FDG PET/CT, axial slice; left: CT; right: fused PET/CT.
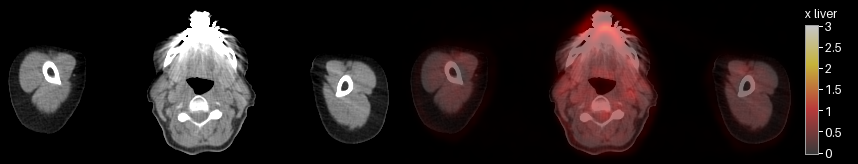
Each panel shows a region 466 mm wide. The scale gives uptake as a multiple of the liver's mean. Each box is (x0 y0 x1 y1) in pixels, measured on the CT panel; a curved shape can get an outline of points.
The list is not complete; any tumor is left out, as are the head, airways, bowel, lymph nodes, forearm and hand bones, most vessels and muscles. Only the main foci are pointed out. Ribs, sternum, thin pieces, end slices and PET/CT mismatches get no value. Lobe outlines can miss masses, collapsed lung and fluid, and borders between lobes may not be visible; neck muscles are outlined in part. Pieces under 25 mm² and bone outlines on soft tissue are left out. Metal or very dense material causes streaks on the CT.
Level of the middle cervical spine.
Structures:
Left humerus: (336 75 352 96); about 0.2 x liver
Right humerus: (43 61 60 84); about 0.3 x liver
Cervical vertebrae (parts of two levels): (189 96 206 110) and (197 110 220 125) and (178 113 187 120)